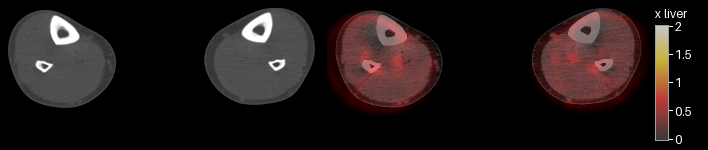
[18F]FDG PET/CT, transverse slice (bone window); left: CT; right: fused PET/CT.
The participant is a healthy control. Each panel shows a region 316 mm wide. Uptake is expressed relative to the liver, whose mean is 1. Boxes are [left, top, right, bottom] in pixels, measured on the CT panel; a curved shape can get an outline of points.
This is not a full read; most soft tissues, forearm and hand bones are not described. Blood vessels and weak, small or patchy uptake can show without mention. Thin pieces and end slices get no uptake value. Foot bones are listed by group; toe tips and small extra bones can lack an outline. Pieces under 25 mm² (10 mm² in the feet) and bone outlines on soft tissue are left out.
The slice passes through the lower legs.
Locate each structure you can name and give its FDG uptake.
Left fibula: [268, 58, 285, 70]. The right fibula is at [35, 60, 52, 72]. Left tibia [241, 12, 273, 43]: mean uptake 0.1 times the liver's. The right tibia is at [49, 15, 79, 45], mean uptake 0.3 times the liver's.